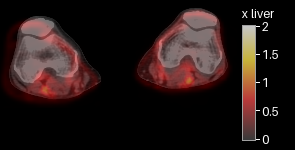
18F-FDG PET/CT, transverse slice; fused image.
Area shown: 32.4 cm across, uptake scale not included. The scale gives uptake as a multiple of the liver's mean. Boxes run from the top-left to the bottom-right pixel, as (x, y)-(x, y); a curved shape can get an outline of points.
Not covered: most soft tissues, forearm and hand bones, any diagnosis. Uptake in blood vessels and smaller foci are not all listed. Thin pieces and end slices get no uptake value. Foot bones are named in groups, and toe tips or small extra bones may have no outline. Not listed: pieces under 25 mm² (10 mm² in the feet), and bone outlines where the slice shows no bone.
Knee region.
[{"structure": "left femur", "location": "(158, 24)-(221, 73)", "uptake": "mean uptake 0.1 times the liver's"}, {"structure": "right femur", "location": "(14, 34)-(77, 82)", "uptake": "mean uptake 0.2 times the liver's"}, {"structure": "left patella", "location": "(183, 11)-(216, 28)", "uptake": "mean uptake 0.2 times the liver's"}, {"structure": "right patella", "location": "(22, 19)-(53, 36)", "uptake": "mean uptake 0.2 times the liver's"}]